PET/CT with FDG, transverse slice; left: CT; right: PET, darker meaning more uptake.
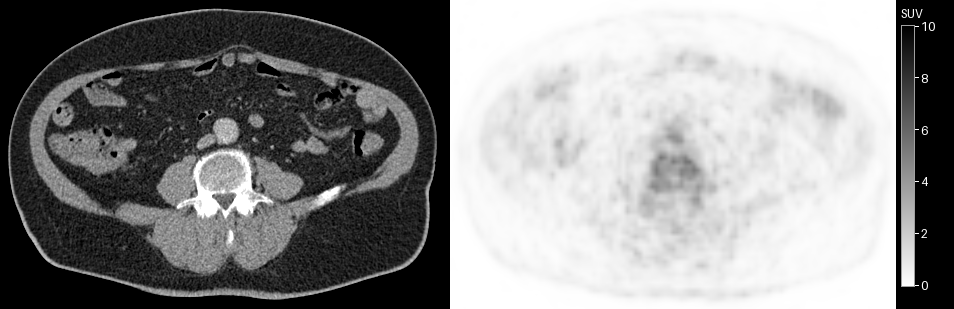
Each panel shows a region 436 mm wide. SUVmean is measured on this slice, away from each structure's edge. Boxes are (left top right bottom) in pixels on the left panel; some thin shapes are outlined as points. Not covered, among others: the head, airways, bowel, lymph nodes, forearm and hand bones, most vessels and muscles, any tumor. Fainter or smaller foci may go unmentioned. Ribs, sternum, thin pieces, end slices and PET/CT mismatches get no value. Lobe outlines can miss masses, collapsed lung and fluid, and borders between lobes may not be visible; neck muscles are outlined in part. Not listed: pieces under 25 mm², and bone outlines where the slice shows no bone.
Level of the iliac crests.
Outlined structures:
Aorta: (213 118 238 143); SUVmean 3.0
Inferior vena cava: (198 135 214 147)
Left deep back muscles: (236 207 295 264); SUVmean 1.2
Right deep back muscles: (153 213 224 271); SUVmean 1.1
Left psoas: (256 159 298 197); SUVmean 1.2
Right psoas: (161 158 192 200); SUVmean 1.3
Left ilium: (310 185 344 207)
Vertebrae (parts of two levels): (178 151 271 215) and (205 205 215 215) and (238 207 247 214); SUVmean 3.7